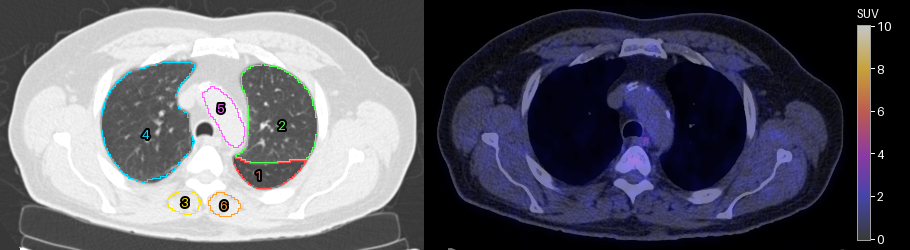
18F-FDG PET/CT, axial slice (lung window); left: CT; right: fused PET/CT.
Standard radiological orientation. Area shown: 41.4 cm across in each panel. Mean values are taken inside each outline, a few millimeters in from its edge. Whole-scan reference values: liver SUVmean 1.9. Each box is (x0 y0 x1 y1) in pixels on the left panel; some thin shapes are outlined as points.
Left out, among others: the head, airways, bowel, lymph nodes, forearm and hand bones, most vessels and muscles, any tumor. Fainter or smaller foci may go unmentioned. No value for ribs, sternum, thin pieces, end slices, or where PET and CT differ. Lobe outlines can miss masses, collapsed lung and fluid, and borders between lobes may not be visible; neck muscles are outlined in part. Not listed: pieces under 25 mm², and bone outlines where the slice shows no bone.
Thoracic level.
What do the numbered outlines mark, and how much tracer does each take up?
1: left lower lobe, SUVmean 0.5, well below the liver
2: left upper lobe, SUVmean 0.4, well below the liver
3: right deep back muscles, SUVmean 1.1
4: right upper lobe, SUVmean 0.4, well below the liver
5: aorta, SUVmean 1.4, below the liver
6: left deep back muscles, SUVmean 0.9
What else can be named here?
Right lower lobe: (145 177 163 182)
Left scapula: outline 351,149 360,151 363,154 362,160 352,163 345,176 331,189 312,197 305,204 302,217 290,217 289,215 310,196 327,190 344,174
Right scapula: outline 57,133 67,133 70,136 70,157 73,166 86,181 100,189 114,211 104,211 100,193 73,170 67,148 54,138
Vertebra: (190 146 221 174) and (185 180 224 201); SUVmean 2.3
Right ribs: (142 57 152 65) and outline 111,69 106,94 95,114 95,100 99,85 102,78 and outline 99,157 103,158 108,165 112,166 121,175 124,185 129,188 119,187 108,178
Left ribs: (275 61 284 67) and (316 85 326 137) and (259 189 292 202)